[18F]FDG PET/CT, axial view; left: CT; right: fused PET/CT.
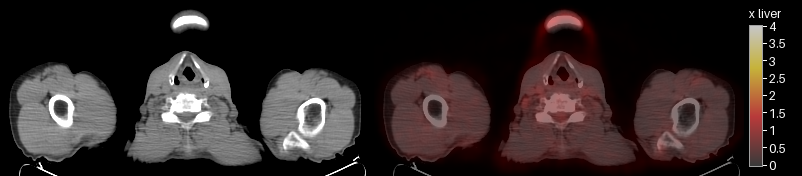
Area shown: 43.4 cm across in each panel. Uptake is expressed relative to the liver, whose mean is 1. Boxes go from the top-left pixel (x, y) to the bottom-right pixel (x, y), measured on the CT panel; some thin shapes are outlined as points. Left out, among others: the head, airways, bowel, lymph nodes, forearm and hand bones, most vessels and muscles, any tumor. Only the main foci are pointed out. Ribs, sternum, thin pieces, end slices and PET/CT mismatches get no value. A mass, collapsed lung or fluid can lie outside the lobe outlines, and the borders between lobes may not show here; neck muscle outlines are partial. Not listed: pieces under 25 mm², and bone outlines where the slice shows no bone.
Level of the lower cervical spine.
The left deep back muscles (part) are at (193, 126) to (212, 145), mean uptake 0.3 times the liver's. Right deep back muscles (part) (158, 127) to (180, 145): mean uptake 0.4 times the liver's. Left humerus, (297, 98) to (324, 136), mean uptake 0.1 times the liver's. Right humerus (49, 95) to (73, 127): mean uptake 0.2 times the liver's. Left scapula: (283, 132) to (307, 147). The cervical vertebrae (parts of two levels) are at (163, 94) to (210, 111) and (196, 111) to (211, 117) and (162, 113) to (175, 116) and (162, 116) to (178, 121) and (194, 117) to (208, 121), mean uptake 0.6 times the liver's.